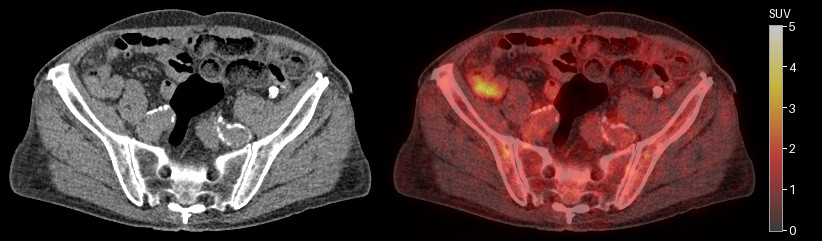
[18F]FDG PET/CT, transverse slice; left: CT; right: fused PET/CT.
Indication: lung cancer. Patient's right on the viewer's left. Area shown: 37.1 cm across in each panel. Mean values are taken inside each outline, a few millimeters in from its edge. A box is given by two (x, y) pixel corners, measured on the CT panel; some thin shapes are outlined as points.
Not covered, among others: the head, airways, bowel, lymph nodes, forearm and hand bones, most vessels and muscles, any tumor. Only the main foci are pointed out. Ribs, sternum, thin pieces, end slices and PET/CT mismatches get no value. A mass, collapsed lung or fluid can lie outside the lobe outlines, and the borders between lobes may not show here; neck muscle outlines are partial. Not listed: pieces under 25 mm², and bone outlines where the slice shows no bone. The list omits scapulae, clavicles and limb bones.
Pelvic level.
Left iliac artery (220, 123)-(250, 144): SUVmean 1.7. The right iliac artery is at (147, 106)-(166, 124). The left iliac vein is at (197, 123)-(216, 142). Right iliac vein: (139, 123)-(155, 136). Left deep back muscles at (196, 214)-(216, 224). Right deep back muscles (151, 205)-(179, 222): SUVmean 0.9. Left gluteus maximus outline (324, 169) (336, 172) (335, 181) (324, 190) (256, 216) (237, 219) (237, 214) (273, 189) (301, 182): SUVmean 0.6. The right gluteus maximus is at outline (50, 160) (56, 160) (121, 195) (141, 214) (119, 213) (65, 190) (48, 173) (46, 165), SUVmean 0.6. Left gluteus medius, outline (339, 105) (346, 106) (350, 121) (349, 140) (343, 153) (326, 164) (316, 165) (276, 184) (265, 185) (271, 169) (323, 131), SUVmean 0.7. The right gluteus medius is at (37, 103)-(113, 182), SUVmean 0.8. Left gluteus minimus, outline (327, 89) (335, 94) (336, 102) (324, 124) (303, 144) (284, 151) (288, 141) (310, 122) (320, 95), SUVmean 0.9. Right gluteus minimus: outline (51, 91) (55, 92) (95, 135) (98, 144) (65, 119) (54, 104). Left iliopsoas (234, 77)-(313, 136): SUVmean 1.1. Right iliopsoas, (79, 88)-(146, 131), SUVmean 1.1. Left hip bone outline (317, 74) (329, 82) (319, 95) (309, 122) (279, 149) (249, 201) (234, 208) (234, 198) (250, 162) (251, 146) (287, 119) (300, 98) (319, 79): SUVmean 1.6. The right hip bone is at outline (62, 63) (69, 63) (70, 80) (102, 124) (129, 138) (127, 147) (141, 188) (141, 204) (137, 205) (127, 196) (103, 141) (66, 105) (53, 80) (48, 77) (51, 69), SUVmean 1.6. The sacrum is at (130, 140)-(250, 222), SUVmean 1.5.